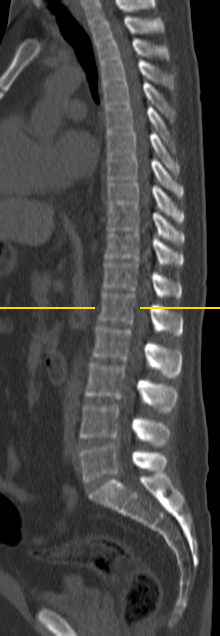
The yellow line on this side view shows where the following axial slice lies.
The line crosses the L1 vertebral body.
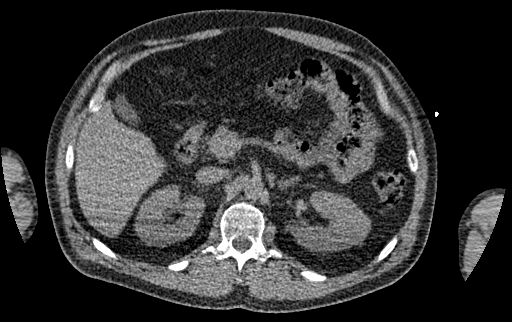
Transverse CT slice, soft-tissue window.
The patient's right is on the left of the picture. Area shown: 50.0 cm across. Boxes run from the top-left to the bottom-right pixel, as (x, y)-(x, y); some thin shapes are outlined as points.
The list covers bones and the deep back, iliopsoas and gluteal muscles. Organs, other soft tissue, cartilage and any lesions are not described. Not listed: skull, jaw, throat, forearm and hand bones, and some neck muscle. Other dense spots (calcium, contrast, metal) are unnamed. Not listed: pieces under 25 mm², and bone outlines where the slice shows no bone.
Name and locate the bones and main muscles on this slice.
The L1 vertebra is at (203, 203)-(281, 269). Left 10th rib: (408, 150)-(416, 169). Left 11th rib: (378, 239)-(396, 259). The left 12th rib is at (303, 271)-(325, 279). The right 9th rib is at (91, 102)-(97, 109). Right 10th rib at (66, 145)-(73, 166). Right 11th rib at (94, 239)-(114, 256). Right 12th rib at (169, 262)-(187, 269). Left deep back muscles at (244, 260)-(316, 298). Right deep back muscles at (158, 259)-(234, 293). Left psoas at (269, 227)-(273, 238). The right psoas is at (211, 228)-(214, 238).